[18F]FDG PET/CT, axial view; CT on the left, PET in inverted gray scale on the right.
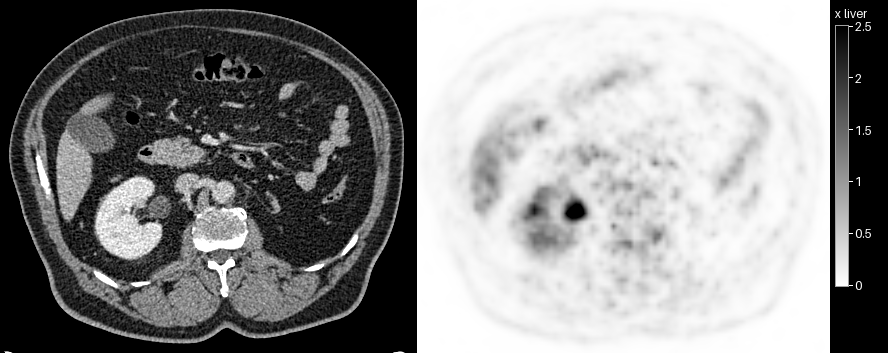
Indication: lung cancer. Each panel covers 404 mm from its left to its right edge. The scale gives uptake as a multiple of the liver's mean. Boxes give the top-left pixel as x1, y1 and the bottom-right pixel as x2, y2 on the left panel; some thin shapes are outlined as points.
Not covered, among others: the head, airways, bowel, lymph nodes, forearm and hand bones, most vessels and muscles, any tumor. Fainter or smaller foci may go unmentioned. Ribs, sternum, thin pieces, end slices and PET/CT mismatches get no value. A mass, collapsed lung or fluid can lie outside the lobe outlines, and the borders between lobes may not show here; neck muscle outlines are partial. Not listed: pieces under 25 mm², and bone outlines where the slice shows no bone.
The slice passes through the abdomen.
Gallbladder, x1=67 y1=113 x2=114 y2=151, mean uptake 0.5 times the liver's. Right kidney, x1=95 y1=176 x2=162 y2=258, mean uptake 1.0 times the liver's. Liver x1=56 y1=129 x2=92 y2=220 and x1=81 y1=96 x2=111 y2=114: mean uptake on this slice 0.9 times the whole liver's mean. Pancreas x1=161 y1=138 x2=205 y2=166: mean uptake 0.6 times the liver's. The aorta is at x1=212 y1=181 x2=234 y2=203, mean uptake 0.6 times the liver's. Inferior vena cava x1=175 y1=173 x2=197 y2=192: mean uptake 0.5 times the liver's. The left deep back muscles are at x1=230 y1=266 x2=308 y2=317, mean uptake 0.3 times the liver's. The right deep back muscles are at x1=135 y1=272 x2=217 y2=323, mean uptake 0.3 times the liver's. Left psoas: x1=247 y1=221 x2=260 y2=251. Right psoas x1=181 y1=230 x2=194 y2=260: mean uptake 0.3 times the liver's. Vertebra: x1=193 y1=236 x2=243 y2=251 and x1=209 y1=259 x2=234 y2=295. Right ribs: x1=40 y1=174 x2=48 y2=189 and x1=93 y1=270 x2=115 y2=286 and x1=130 y1=283 x2=148 y2=285. Left ribs: x1=343 y1=233 x2=357 y2=254 and x1=307 y1=264 x2=323 y2=269.
On PET there is increased uptake at x1=115 y1=206 x2=120 y2=213 and x1=148 y1=202 x2=167 y2=219, in or next to the right kidney (highest among them: peak over 2.5 x liver, where the scale ends).